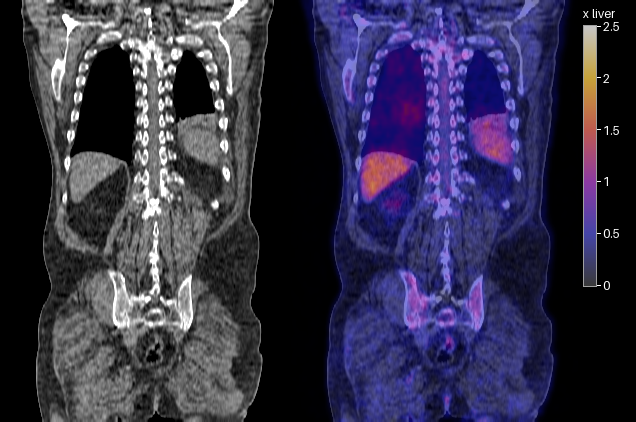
PET/CT with FDG, coronal view; left: CT; right: fused PET/CT.
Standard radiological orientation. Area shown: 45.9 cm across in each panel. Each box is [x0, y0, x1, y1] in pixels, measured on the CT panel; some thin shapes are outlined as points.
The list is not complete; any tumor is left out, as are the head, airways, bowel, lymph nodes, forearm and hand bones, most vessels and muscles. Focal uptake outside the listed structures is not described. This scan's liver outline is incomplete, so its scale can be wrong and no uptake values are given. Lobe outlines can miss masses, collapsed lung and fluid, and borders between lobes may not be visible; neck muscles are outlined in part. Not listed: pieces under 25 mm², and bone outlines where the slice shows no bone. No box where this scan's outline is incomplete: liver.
The plane lies in the back part of the trunk.
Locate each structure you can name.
Left lower lobe: [174, 53, 214, 121]. Right lower lobe at [71, 66, 134, 162]. Right upper lobe: [88, 47, 129, 80]. Spleen: [183, 128, 219, 165] and [195, 144, 200, 146]. The left deep back muscles are at [160, 200, 203, 293] and [154, 6, 173, 43]. Right deep back muscles at [118, 219, 151, 290] and [127, 9, 146, 40]. Left gluteus maximus: [170, 297, 236, 412]. Right gluteus maximus: [55, 313, 134, 421]. Left gluteus medius: [193, 278, 207, 299]. Right gluteus medius at [75, 269, 112, 318]. Left ilium at [178, 275, 192, 327]. Right ilium at [108, 272, 129, 327]. The sacrum is at [127, 294, 182, 327] and [150, 284, 159, 293]. Left scapula: outline 198,22 221,22 219,33 222,40 226,41 230,56 231,93 228,93 227,90 228,53 224,44 219,40 217,28 214,24 204,24 203,27 197,27 194,30 193,25 197,25 and outline 234,0 246,0 246,2 241,6 241,8 238,9 238,12 236,12 232,18 227,18 226,21 224,21 228,13 231,12 232,6 234,5. The right scapula is at outline 63,16 69,16 75,22 84,22 84,27 76,24 73,30 70,31 63,77 60,81 60,96 59,99 56,99 52,83 52,69 56,59 64,58 67,46 67,28 64,24 and [86, 22, 113, 27] and [45, 0, 54, 2]. Vertebrae (parts of 17 levels): [144, 6, 149, 15] and [149, 19, 151, 27] and [147, 31, 154, 43] and [166, 38, 171, 43] and [133, 41, 160, 52] and [138, 53, 149, 65] and [154, 53, 169, 68] and [141, 66, 146, 77] and [157, 66, 166, 77] and [158, 81, 163, 93] and [143, 84, 146, 96] and [143, 100, 147, 115] and [158, 100, 163, 108] and [143, 116, 148, 127] and [160, 116, 164, 127] and [142, 131, 148, 146] and [159, 131, 164, 143] and [160, 147, 166, 162] and [141, 150, 147, 165] and [142, 169, 148, 183] and [160, 169, 171, 193] and [133, 188, 160, 218] and [163, 188, 173, 202] and [142, 209, 145, 218] and [153, 222, 158, 237] and [149, 241, 158, 258] and [151, 256, 157, 271] and [152, 272, 159, 283]. Right ribs: [100, 31, 119, 43] and [122, 41, 130, 49] and [86, 50, 94, 58] and [130, 53, 134, 58] and [80, 66, 87, 71] and [134, 69, 138, 74] and [76, 78, 83, 87] and [137, 81, 140, 90] and [74, 94, 80, 102] and [138, 97, 142, 105] and [71, 109, 77, 121] and [137, 113, 142, 124] and [67, 131, 73, 143] and [136, 131, 141, 140] and [136, 150, 140, 158] and [64, 156, 69, 171] and [135, 172, 140, 180] and [62, 194, 66, 202]. Left ribs: [178, 38, 201, 43] and [171, 50, 179, 58] and [200, 50, 211, 58] and [167, 66, 175, 74] and [206, 66, 216, 74] and [165, 81, 171, 87] and [211, 81, 218, 90] and [165, 97, 170, 105] and [216, 100, 223, 108] and [165, 113, 172, 121] and [220, 119, 227, 127] and [165, 131, 172, 140] and [221, 141, 227, 152] and [168, 150, 174, 158] and [224, 169, 229, 180] and [174, 175, 181, 180] and [213, 200, 218, 208].